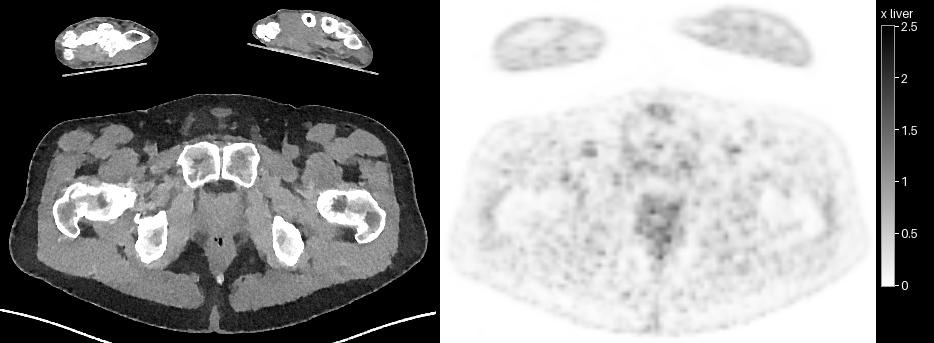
18F-FDG PET/CT, axial view; CT on the left, PET in inverted gray scale on the right.
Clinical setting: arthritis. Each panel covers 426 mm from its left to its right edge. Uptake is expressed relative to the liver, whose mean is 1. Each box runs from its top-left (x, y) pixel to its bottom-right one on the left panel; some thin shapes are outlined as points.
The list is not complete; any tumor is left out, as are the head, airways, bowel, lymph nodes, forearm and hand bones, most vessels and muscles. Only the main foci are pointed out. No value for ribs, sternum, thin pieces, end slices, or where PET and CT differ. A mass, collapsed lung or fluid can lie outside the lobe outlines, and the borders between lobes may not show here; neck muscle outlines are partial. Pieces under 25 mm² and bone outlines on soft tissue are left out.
The slice passes through the pelvis.
| Structure | Location | Uptake |
|---|---|---|
| left femoral artery | (293, 149) to (298, 155) | - |
| right femoral artery | (144, 145) to (149, 152) | - |
| left femoral vein | (285, 149) to (292, 155) | - |
| right femoral vein | (148, 145) to (157, 154) | - |
| left gluteus maximus | (235, 239) to (392, 309) | mean uptake 0.3 times the liver's |
| right gluteus maximus | (41, 232) to (198, 306) | mean uptake 0.2 times the liver's |
| left iliopsoas | (307, 153) to (343, 181) | mean uptake 0.3 times the liver's |
| right iliopsoas | (104, 149) to (138, 175) | mean uptake 0.3 times the liver's |
| left pubic bone | (222, 143) to (259, 188) | mean uptake 0.5 times the liver's |
| left ischium | (272, 215) to (304, 266) | mean uptake 0.4 times the liver's |
| right pubic bone | (179, 141) to (219, 188) | mean uptake 0.6 times the liver's |
| right ischium | (136, 211) to (167, 263) | mean uptake 0.4 times the liver's |
| left femur | (317, 189) to (385, 243) | mean uptake 0.1 times the liver's |
| right femur | (53, 183) to (135, 237) | mean uptake 0.1 times the liver's |